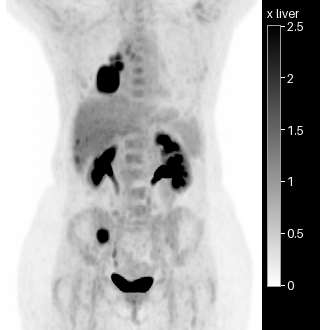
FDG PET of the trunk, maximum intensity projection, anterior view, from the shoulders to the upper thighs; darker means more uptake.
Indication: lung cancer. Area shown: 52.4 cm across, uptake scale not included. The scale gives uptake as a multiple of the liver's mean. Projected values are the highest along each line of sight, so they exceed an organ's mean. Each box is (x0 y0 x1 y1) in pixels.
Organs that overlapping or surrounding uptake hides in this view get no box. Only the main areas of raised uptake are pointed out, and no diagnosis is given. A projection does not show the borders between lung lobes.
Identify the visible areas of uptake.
| Structure | Location | Uptake |
|---|---|---|
| liver | (73 95 159 183) | projected value about 1.1 x the liver's mean |
| spleen | (159 110 200 160) | projected value about 0.8 x the liver's mean |
| left kidney | (149 129 191 195) | peak over 2.5 x liver, where the scale ends |
| right kidney | (83 144 120 195) | peak over 2.5 x liver, where the scale ends |
| urinary bladder | (110 272 154 293) | peak over 2.5 x liver, where the scale ends |
An area of increased uptake lies in the right lung field, in or next to the right lower lobe, covering (95 60 124 95); peak over 2.5 x liver, where the scale ends. There is a focus of increased uptake over the right hip bone (peak over 2.5 x liver, where the scale ends), at (96 229 109 243). A focus of increased uptake lies in the chest, right of the midline, at (109 52 122 62); peak uptake 2.3 times the liver's mean.